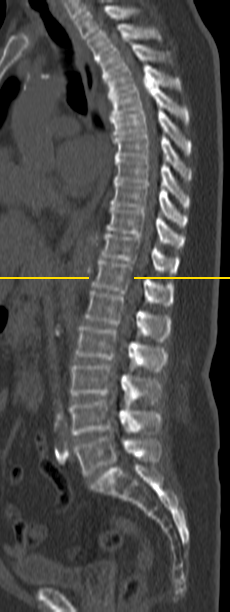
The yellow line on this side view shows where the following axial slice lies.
The line crosses the T12 vertebral body.
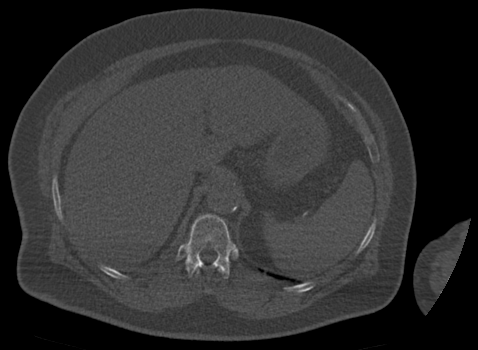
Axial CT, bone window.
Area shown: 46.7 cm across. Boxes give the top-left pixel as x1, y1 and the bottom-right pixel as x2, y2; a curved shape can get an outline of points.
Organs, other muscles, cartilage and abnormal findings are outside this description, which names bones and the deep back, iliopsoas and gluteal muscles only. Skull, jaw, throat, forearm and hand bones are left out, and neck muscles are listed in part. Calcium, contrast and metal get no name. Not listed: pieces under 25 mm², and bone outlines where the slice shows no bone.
[{"structure": "T12 vertebra", "location": "x1=186 y1=215 x2=234 y2=277"}, {"structure": "left 9th rib", "location": "x1=367 y1=137 x2=379 y2=162"}, {"structure": "left 10th rib", "location": "x1=357 y1=223 x2=374 y2=253"}, {"structure": "left 11th rib", "location": "x1=283 y1=283 x2=313 y2=291"}, {"structure": "left 12th rib", "location": "x1=232 y1=250 x2=237 y2=258"}, {"structure": "right 10th rib", "location": "x1=52 y1=177 x2=62 y2=220"}, {"structure": "right 11th rib", "location": "x1=101 y1=266 x2=128 y2=279"}, {"structure": "right 12th rib", "location": "x1=177 y1=246 x2=184 y2=257"}, {"structure": "left deep back muscles", "location": "x1=217 y1=277 x2=282 y2=314"}, {"structure": "right deep back muscles", "location": "x1=126 y1=269 x2=202 y2=308"}]